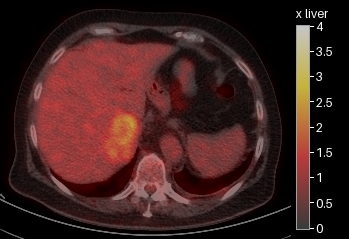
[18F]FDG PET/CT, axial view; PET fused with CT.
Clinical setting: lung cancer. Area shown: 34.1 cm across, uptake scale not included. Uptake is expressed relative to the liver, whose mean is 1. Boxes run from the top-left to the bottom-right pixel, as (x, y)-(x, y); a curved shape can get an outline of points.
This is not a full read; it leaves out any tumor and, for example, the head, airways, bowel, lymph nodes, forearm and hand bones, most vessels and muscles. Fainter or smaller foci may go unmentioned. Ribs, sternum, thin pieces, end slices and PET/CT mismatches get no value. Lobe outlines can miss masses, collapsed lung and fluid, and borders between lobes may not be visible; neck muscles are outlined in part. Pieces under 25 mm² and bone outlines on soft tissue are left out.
Lower chest and upper abdomen.
The liver is at (36, 40)-(175, 184), mean uptake on this slice 1.0 times the whole liver's mean. Left lower lobe, outline (249, 158) (242, 174) (216, 192) (189, 193) (175, 179) (175, 175) (182, 170) (199, 179) (220, 179) (238, 171), mean uptake 0.4 times the liver's. Right lower lobe: outline (132, 159) (134, 162) (129, 178) (122, 187) (111, 183) (99, 188) (79, 189) (67, 187) (65, 184) (65, 182) (80, 186) (101, 184) (112, 179) (128, 166). Spleen, (187, 125)-(245, 176), mean uptake 0.7 times the liver's. Stomach, (148, 80)-(170, 114), mean uptake 0.8 times the liver's. Aorta, (161, 136)-(183, 164), mean uptake 0.9 times the liver's. Left deep back muscles, (153, 203)-(196, 216), mean uptake 0.3 times the liver's. Right deep back muscles, (105, 199)-(144, 212), mean uptake 0.3 times the liver's. The vertebrae (parts of two levels) are at (131, 155)-(166, 204) and (143, 206)-(150, 216), mean uptake 0.8 times the liver's. Right ribs: (50, 48)-(63, 63) and (34, 84)-(40, 100) and (31, 126)-(36, 147) and (52, 177)-(71, 195) and (113, 182)-(134, 199). The left ribs are at (236, 61)-(252, 79) and (257, 101)-(262, 119) and (255, 138)-(262, 159) and (221, 183)-(240, 199) and (165, 184)-(188, 203).
Focal uptake in the lower chest or upper abdomen, right of the midline, at (115, 116)-(135, 143): peak uptake 2.4 times the liver's mean.